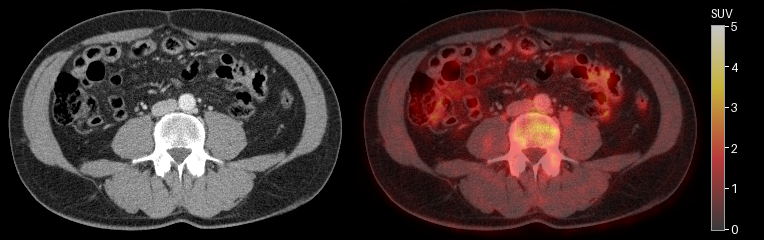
FDG PET/CT, transverse slice; CT on the left, PET fused with CT on the right.
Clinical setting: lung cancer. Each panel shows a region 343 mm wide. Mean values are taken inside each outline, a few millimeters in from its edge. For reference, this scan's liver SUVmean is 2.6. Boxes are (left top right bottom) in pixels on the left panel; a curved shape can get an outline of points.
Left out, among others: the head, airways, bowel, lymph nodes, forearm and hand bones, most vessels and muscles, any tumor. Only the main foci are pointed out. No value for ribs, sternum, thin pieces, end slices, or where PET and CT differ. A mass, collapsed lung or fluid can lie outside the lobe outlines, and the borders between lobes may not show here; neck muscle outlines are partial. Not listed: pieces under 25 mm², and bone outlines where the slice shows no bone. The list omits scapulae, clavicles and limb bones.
The slice passes through the abdomen.
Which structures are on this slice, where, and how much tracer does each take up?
On this slice:
- Aorta: (178 94 195 110); SUVmean 1.8, below the liver
- Inferior vena cava: (152 99 177 115); SUVmean 1.5, below the liver
- Left deep back muscles: (185 167 251 213); SUVmean 0.8
- Right deep back muscles: (107 168 175 215); SUVmean 0.7
- Left psoas: (205 113 243 156); SUVmean 1.0
- Right psoas: (113 117 152 155); SUVmean 1.0
- Vertebrae (parts of two levels): (133 113 221 176) and (164 162 169 170) and (187 162 195 173); SUVmean 2.4